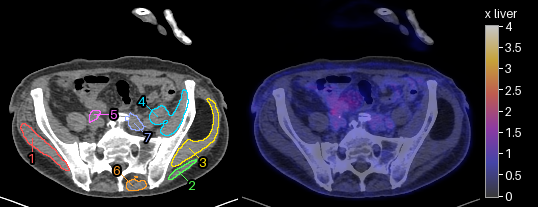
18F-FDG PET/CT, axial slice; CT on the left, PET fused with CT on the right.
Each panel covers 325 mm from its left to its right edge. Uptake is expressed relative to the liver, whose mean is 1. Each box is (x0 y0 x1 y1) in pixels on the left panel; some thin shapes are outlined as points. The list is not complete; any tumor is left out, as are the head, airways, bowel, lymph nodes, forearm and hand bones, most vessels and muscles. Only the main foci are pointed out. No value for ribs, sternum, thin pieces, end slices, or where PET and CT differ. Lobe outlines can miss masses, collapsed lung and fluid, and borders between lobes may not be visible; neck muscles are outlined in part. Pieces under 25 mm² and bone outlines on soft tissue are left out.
The slice passes through the pelvis.
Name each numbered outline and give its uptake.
1: right gluteus medius, mean uptake 0.3 times the liver's
2: left gluteus maximus
3: left gluteus medius, mean uptake 0.3 times the liver's
4: left iliopsoas, mean uptake 0.4 times the liver's
5: right iliac artery
6: left deep back muscles, mean uptake 0.3 times the liver's
7: left iliac vein, mean uptake 0.9 times the liver's
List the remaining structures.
Left iliac artery: (143 119 151 126)
Right iliac vein: (90 120 97 130)
Right deep back muscles: (92 175 115 191); mean uptake 0.4 times the liver's
Left gluteus minimus: (195 90 202 97)
Right gluteus minimus: (27 103 34 125) and (35 124 43 134)
Right iliacus: outline 47,108 59,123 75,137 73,141 64,141 52,130 46,115; mean uptake 0.4 times the liver's
Right psoas: (68 113 86 131); mean uptake 0.4 times the liver's
Left ilium: outline 186,80 194,81 194,117 174,150 163,179 157,186 150,188 148,168 159,152 161,139 175,134 187,111 189,98; mean uptake 0.5 times the liver's
Right ilium: outline 37,88 41,90 41,102 52,132 63,143 77,144 78,155 88,169 90,180 88,190 74,182 67,161 39,128 34,101 30,95 30,92; mean uptake 0.5 times the liver's
Sacrum: (80 118 161 188); mean uptake 0.5 times the liver's